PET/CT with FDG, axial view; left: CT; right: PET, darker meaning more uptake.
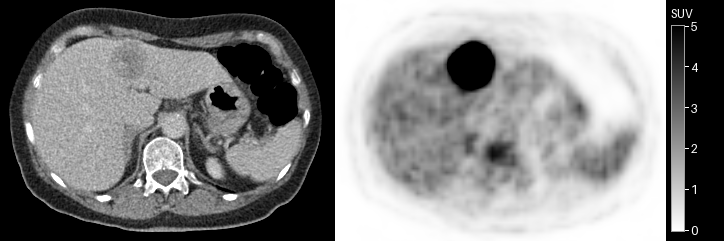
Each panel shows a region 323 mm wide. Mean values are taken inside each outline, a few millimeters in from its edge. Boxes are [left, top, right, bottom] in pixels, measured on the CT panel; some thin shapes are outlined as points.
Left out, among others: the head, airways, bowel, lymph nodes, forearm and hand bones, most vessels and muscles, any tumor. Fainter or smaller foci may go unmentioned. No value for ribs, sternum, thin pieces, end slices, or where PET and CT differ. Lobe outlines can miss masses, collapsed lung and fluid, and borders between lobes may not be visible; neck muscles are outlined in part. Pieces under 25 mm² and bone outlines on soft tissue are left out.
The slice passes through the abdomen.
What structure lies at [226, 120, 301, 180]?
Spleen, SUVmean 2.3.
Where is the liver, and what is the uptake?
At [32, 38, 230, 189]; SUVmean 2.2.
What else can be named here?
Portal and splenic vein: [134, 81, 147, 89]
Right ribs: [34, 73, 40, 86] and [26, 123, 31, 140] and [51, 173, 64, 185] and [97, 195, 108, 200]
Inferior vena cava: [125, 110, 153, 129]; SUVmean 1.7
Vertebra: [143, 136, 188, 195]; SUVmean 3.5
Right adrenal gland: [125, 129, 137, 160]
Stomach: [205, 81, 250, 132]; SUVmean 1.8
Left deep back muscles: [171, 190, 228, 214]; SUVmean 0.7
Aorta: [162, 115, 187, 137]; SUVmean 2.0
Right deep back muscles: [102, 192, 161, 216]; SUVmean 1.0
Left kidney: [205, 156, 224, 179]
Left adrenal gland: [195, 127, 214, 151]
Left ribs: [291, 70, 299, 83] and [305, 110, 308, 125] and [279, 164, 290, 179] and [225, 195, 236, 199]
Further areas of uptake in the abdomen or pelvis: [111, 41, 160, 92]; peak above SUV 5, the top of the scale.